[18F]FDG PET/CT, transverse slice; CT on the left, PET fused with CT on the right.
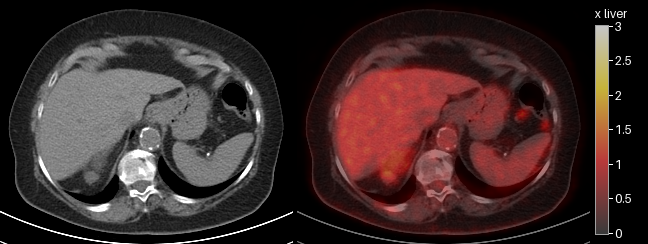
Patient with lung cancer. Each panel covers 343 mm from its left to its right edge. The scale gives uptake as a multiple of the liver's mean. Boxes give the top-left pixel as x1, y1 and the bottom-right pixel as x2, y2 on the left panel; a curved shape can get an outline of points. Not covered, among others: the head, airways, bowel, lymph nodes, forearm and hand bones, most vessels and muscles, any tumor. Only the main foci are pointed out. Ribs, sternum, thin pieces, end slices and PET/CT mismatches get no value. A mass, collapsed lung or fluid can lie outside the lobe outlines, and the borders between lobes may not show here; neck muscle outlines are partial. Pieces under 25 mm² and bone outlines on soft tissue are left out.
Lower chest and upper abdomen.
| Structure | Location | Uptake |
|---|---|---|
| right kidney | x1=93 y1=157 x2=102 y2=169 | - |
| liver | x1=39 y1=69 x2=182 y2=179 | mean uptake on this slice 1.0 times the whole liver's mean |
| left lower lobe | outline 161,158 172,174 197,188 210,188 237,176 218,192 198,197 184,196 172,189 162,178 158,167 | - |
| right lower lobe | outline 115,176 115,192 106,201 85,202 73,196 74,194 93,197 100,194 | - |
| spleen | x1=172 y1=133 x2=252 y2=185 | mean uptake 0.7 times the liver's |
| stomach | x1=155 y1=86 x2=210 y2=139 | mean uptake 0.6 times the liver's |
| aorta | x1=139 y1=127 x2=160 y2=149 | mean uptake 0.7 times the liver's |
| inferior vena cava | x1=121 y1=113 x2=134 y2=126 | - |
| left deep back muscles | x1=148 y1=196 x2=188 y2=213 | mean uptake 0.2 times the liver's |
| right deep back muscles | x1=102 y1=200 x2=140 y2=220 | mean uptake 0.4 times the liver's |
| vertebrae (parts of two levels) | x1=121 y1=151 x2=146 y2=162 and x1=120 y1=162 x2=154 y2=184 and x1=130 y1=186 x2=161 y2=201 | - |
| right ribs | x1=49 y1=73 x2=56 y2=85 and x1=38 y1=104 x2=42 y2=116 and x1=38 y1=157 x2=51 y2=182 and x1=87 y1=204 x2=111 y2=211 | - |
| left ribs | x1=246 y1=82 x2=252 y2=94 and x1=256 y1=110 x2=259 y2=122 and x1=238 y1=160 x2=252 y2=181 and x1=174 y1=195 x2=195 y2=202 | - |